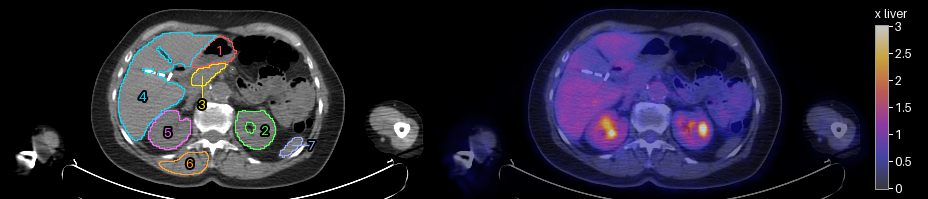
PET/CT with FDG, axial view; left: CT; right: fused PET/CT.
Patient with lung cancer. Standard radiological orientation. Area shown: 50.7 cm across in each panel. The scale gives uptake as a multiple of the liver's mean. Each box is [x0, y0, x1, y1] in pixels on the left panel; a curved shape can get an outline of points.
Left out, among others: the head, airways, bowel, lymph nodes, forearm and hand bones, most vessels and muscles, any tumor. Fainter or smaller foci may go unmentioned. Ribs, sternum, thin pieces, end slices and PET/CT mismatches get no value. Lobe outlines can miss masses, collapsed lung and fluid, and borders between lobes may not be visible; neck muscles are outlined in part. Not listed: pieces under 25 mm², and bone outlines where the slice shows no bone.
The slice passes through the abdomen.
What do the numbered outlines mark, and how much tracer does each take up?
1: stomach, mean uptake 0.4 times the liver's
2: left kidney, mean uptake 1.4 times the liver's
3: pancreas, mean uptake 0.7 times the liver's
4: liver, here 1.0 times the whole liver's mean
5: right kidney, mean uptake 1.6 times the liver's
6: right deep back muscles, mean uptake 0.4 times the liver's
7: spleen
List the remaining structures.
Aorta: [210, 82, 229, 100]; mean uptake 0.8 times the liver's
Inferior vena cava: [188, 86, 202, 96]
Left deep back muscles: [217, 152, 263, 177]; mean uptake 0.3 times the liver's
Left humerus: [394, 122, 409, 137]
Right humerus: [23, 151, 36, 164]
Vertebrae (parts of two levels): [199, 103, 228, 112] and [196, 121, 230, 133] and outline 203,139 211,144 226,141 236,148 225,150 216,147 212,154 208,146 201,145 188,148 189,145
Right ribs: [126, 52, 131, 61] and [118, 69, 122, 76] and [113, 90, 115, 99] and [121, 129, 131, 143] and [162, 155, 174, 158]
Left ribs: [307, 58, 312, 67] and [315, 78, 319, 86] and [319, 100, 321, 113] and [291, 145, 303, 156] and [248, 159, 259, 163]
On PET there is increased uptake at [261, 123, 269, 135], in or next to the left kidney (peak above 3 times the liver's mean, the top of the scale). Increased uptake in or close to the right kidney lies at [164, 118, 179, 137]; peak above 3 times the liver's mean, the top of the scale.